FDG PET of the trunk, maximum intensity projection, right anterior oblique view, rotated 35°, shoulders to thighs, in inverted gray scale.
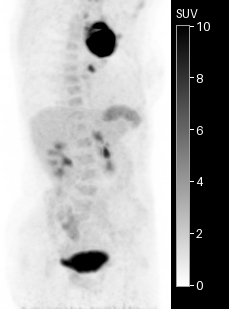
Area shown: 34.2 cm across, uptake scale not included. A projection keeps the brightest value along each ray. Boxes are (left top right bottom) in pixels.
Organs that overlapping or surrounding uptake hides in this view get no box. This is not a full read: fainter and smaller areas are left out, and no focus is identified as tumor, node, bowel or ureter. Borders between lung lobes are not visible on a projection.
The left kidney is at (85 122 119 179), SUV up to 8.5 here. The right kidney is at (40 132 77 189), SUV up to 7.1 here. The bladder is at (57 245 111 275), peak above the display maximum of SUV 10.
Increased uptake in the chest, left of the midline covers (80 14 122 63) (peak above the display maximum of SUV 10). Focal uptake in the chest, left of the midline, at (84 62 97 74): SUV up to 7.8 here.